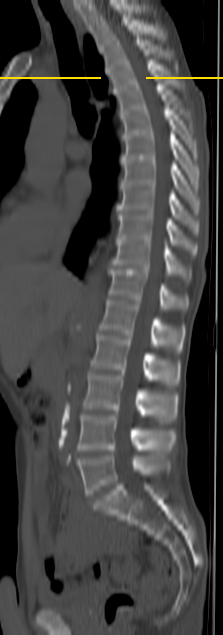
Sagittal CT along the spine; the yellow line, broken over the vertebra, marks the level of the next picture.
The line crosses the T4 vertebral body.
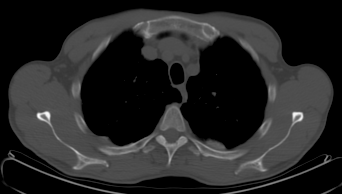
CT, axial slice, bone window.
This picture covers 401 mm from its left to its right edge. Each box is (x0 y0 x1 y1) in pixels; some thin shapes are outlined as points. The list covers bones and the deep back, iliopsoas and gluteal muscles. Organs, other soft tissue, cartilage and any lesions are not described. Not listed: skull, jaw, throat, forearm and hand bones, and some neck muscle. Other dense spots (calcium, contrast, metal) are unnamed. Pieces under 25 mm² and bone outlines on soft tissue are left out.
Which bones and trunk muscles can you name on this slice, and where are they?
Anatomy:
T4 vertebra: (160 106 184 131) and outline 156,139 165,141 171,145 186,141 175,150 168,164 168,152
Part of T5: (143 145 153 152) and (190 146 198 155) and (177 136 186 142) and (157 135 164 140)
Left 2nd rib: (240 39 258 61)
Left 3rd rib: (268 84 275 101)
Left 4th rib: (259 119 271 137)
Left 5th rib: outline 193,140 219,151 242,150 243,153 232,159 205,155 200,152
Right 2nd rib: (92 37 109 59)
Right 3rd rib: (72 82 79 98)
Right 4th rib: (75 113 85 132)
Right 5th rib: outline 154,134 136,151 107,154 99,149 101,147 128,146
Sternum: (146 15 203 35)
Left scapula: outline 294,111 300,111 303,117 291,127 288,135 282,142 264,155 262,164 265,169 262,171 248,167 236,172 241,164 259,157 269,148 277,144 287,134
Right scapula: outline 43,111 50,113 52,127 63,142 86,156 105,160 107,165 93,163 79,169 74,168 77,162 76,154 55,136 47,123 37,118 36,114
Left deep back muscles: (175 149 198 166)
Right deep back muscles: (141 147 166 165)